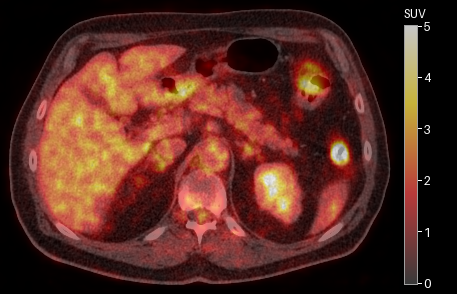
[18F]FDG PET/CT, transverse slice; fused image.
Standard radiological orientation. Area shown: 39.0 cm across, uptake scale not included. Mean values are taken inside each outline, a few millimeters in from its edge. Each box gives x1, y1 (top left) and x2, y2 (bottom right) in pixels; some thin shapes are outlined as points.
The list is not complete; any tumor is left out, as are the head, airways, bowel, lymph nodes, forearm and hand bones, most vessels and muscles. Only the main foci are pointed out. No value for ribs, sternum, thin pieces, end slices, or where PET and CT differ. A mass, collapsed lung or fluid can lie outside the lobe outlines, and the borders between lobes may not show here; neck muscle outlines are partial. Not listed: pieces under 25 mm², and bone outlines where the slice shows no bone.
Abdomen.
| Structure | Location | Uptake |
|---|---|---|
| left adrenal gland | x1=236 y1=141 x2=259 y2=158 | - |
| right adrenal gland | x1=148 y1=154 x2=172 y2=166 | - |
| gallbladder | x1=83 y1=88 x2=107 y2=107 | - |
| left kidney | x1=254 y1=162 x2=301 y2=223 | SUVmean 3.1, above the liver |
| liver | x1=37 y1=44 x2=184 y2=230 | SUVmean 2.6 |
| pancreas | outline 211,84 217,87 236,85 243,91 244,101 261,114 261,123 275,128 282,139 289,139 298,153 291,155 251,140 243,130 228,121 227,113 218,106 208,104 198,112 191,110 188,106 190,98 199,88 | SUVmean 1.8, below the liver |
| spleen | x1=310 y1=182 x2=346 y2=232 | SUVmean 2.0, below the liver |
| stomach | x1=157 y1=37 x2=281 y2=100 | SUVmean 0.9; in or next to it: peak SUV 4.7 in this picture |
| aorta | x1=202 y1=142 x2=229 y2=170 | SUVmean 2.4, similar to the liver |
| inferior vena cava | x1=157 y1=139 x2=186 y2=157 | SUVmean 2.0, below the liver |
| portal and splenic vein | x1=140 y1=116 x2=190 y2=140 and x1=202 y1=105 x2=221 y2=117 | SUVmean 2.4, similar to the liver |
| left deep back muscles | x1=205 y1=233 x2=281 y2=266 | SUVmean 0.9 |
| right deep back muscles | x1=124 y1=231 x2=193 y2=264 | SUVmean 0.9 |
| vertebra | x1=179 y1=190 x2=226 y2=213 and x1=187 y1=222 x2=215 y2=243 | - |
| right ribs | x1=37 y1=101 x2=46 y2=118 and x1=30 y1=150 x2=35 y2=169 and x1=56 y1=222 x2=78 y2=238 and x1=144 y1=228 x2=163 y2=240 | - |
| left ribs | x1=356 y1=93 x2=363 y2=112 and x1=365 y1=141 x2=370 y2=158 and x1=227 y1=218 x2=245 y2=235 and x1=321 y1=224 x2=341 y2=240 | - |
Increased uptake in or close to the left kidney lies at x1=263 y1=174 x2=277 y2=197 and x1=280 y1=199 x2=286 y2=209; brightest of these: peak above SUV 5, the top of the scale.
There is increased uptake outside the named organs at x1=332 y1=143 x2=347 y2=161 and x1=301 y1=80 x2=314 y2=89 (brightest of these: peak above SUV 5, the top of the scale).